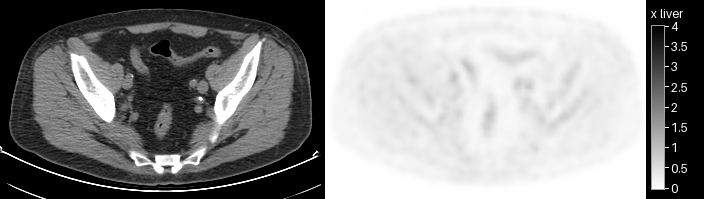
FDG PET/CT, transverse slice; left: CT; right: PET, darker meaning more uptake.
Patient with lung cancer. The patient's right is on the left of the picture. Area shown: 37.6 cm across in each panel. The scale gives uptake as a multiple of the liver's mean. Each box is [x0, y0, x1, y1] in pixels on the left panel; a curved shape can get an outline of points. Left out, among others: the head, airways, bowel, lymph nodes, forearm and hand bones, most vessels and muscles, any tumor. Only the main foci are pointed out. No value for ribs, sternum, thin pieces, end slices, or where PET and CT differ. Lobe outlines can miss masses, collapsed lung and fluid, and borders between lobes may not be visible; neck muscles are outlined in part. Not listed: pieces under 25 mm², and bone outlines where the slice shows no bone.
Pelvis.
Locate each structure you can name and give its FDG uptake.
Left iliac artery: [190, 80, 196, 86]. Right iliac artery at [126, 74, 131, 77]. Left external iliac vein: [196, 81, 207, 93]. Right iliac vein at [122, 77, 132, 88]. Left gluteus maximus outline 280,115 284,118 284,127 280,137 272,144 209,168 202,166 202,161 216,151 231,144 247,131: mean uptake 0.3 times the liver's. Right gluteus maximus, outline 39,112 117,150 131,161 133,167 125,170 55,144 42,130 38,121, mean uptake 0.3 times the liver's. The left gluteus medius is at [237, 52, 290, 128], mean uptake 0.3 times the liver's. Right gluteus medius [35, 56, 93, 128]: mean uptake 0.4 times the liver's. The left gluteus minimus is at outline 269,46 276,50 269,74 254,97 241,105 242,97 259,72 261,53, mean uptake 0.3 times the liver's. Right gluteus minimus, outline 56,52 65,58 72,78 92,112 72,97 59,77 54,59, mean uptake 0.4 times the liver's. Left iliopsoas outline 249,38 255,39 255,45 244,57 233,78 221,89 213,87 205,77 206,69 211,65 224,63: mean uptake 0.3 times the liver's. Right iliopsoas, outline 72,42 81,43 107,64 122,68 123,77 115,90 107,89 87,62 72,51, mean uptake 0.3 times the liver's. The left ilium is at outline 259,42 253,82 233,112 217,126 217,95 235,78 246,57, mean uptake 0.5 times the liver's. The right ilium is at [71, 54, 114, 121], mean uptake 0.5 times the liver's. Sacrum, [131, 149, 204, 172], mean uptake 0.2 times the liver's.